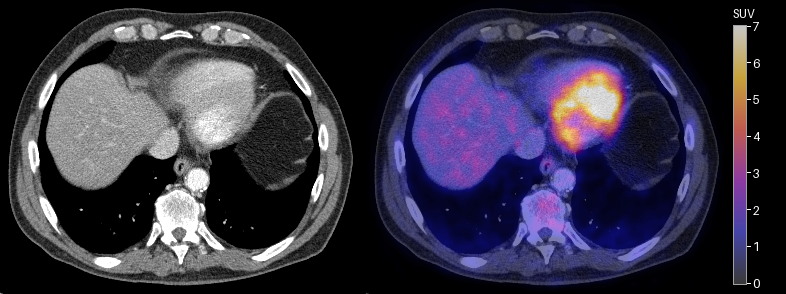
[18F]FDG PET/CT, transverse slice; CT on the left, PET fused with CT on the right.
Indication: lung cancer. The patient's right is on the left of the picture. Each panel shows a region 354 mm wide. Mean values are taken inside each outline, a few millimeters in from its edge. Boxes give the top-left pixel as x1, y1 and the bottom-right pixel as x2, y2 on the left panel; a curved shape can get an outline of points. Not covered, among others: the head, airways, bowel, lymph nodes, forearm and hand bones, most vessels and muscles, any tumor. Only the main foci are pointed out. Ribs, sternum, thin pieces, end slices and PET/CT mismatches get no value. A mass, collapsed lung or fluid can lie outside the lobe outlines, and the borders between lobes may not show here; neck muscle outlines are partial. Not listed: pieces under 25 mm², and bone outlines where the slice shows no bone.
Level of the lung bases and upper abdomen.
The liver is at x1=46 y1=64 x2=166 y2=187, SUVmean 1.9. Left lower lobe x1=206 y1=125 x2=319 y2=249: SUVmean 0.7. Right lower lobe outline 52,95 43,140 55,171 72,187 83,192 111,187 138,156 149,156 157,161 174,158 171,165 174,180 167,183 152,202 148,231 122,251 104,254 89,251 76,243 64,231 47,198 38,138 44,110: SUVmean 0.7. Right middle lobe: outline 107,42 112,42 112,47 102,60 76,67 56,86 61,76 75,62. Left upper lobe at x1=286 y1=73 x2=311 y2=114. Myocardium x1=189 y1=72 x2=257 y2=146: SUVmean 5.3. The right ventricle is at x1=163 y1=59 x2=246 y2=107, SUVmean 2.7. Aorta x1=186 y1=168 x2=208 y2=191: SUVmean 1.6. Inferior vena cava, x1=149 y1=128 x2=179 y2=158, SUVmean 1.5. Left deep back muscles x1=186 y1=249 x2=240 y2=269: SUVmean 0.7. Right deep back muscles x1=129 y1=250 x2=176 y2=271: SUVmean 0.8. The sternum is at x1=163 y1=30 x2=190 y2=38. Vertebrae (parts of two levels): x1=157 y1=190 x2=199 y2=241 and x1=172 y1=245 x2=186 y2=263. Right ribs: x1=40 y1=75 x2=55 y2=107 and x1=29 y1=141 x2=39 y2=171 and x1=40 y1=198 x2=59 y2=232 and x1=148 y1=223 x2=159 y2=245 and x1=95 y1=258 x2=119 y2=266. The left ribs are at x1=287 y1=64 x2=309 y2=94 and x1=318 y1=125 x2=326 y2=149 and x1=312 y1=175 x2=322 y2=200 and x1=198 y1=223 x2=222 y2=248 and x1=253 y1=238 x2=293 y2=260.